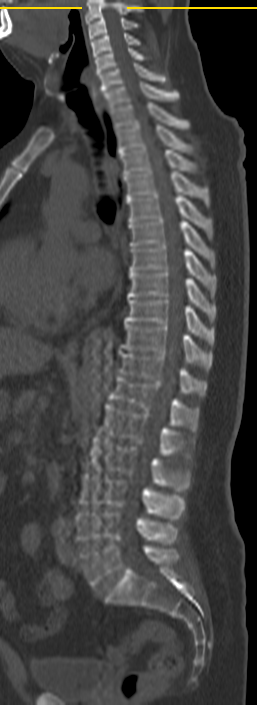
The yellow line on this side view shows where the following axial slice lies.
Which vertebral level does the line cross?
Level: C2.
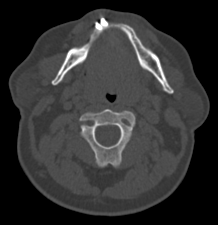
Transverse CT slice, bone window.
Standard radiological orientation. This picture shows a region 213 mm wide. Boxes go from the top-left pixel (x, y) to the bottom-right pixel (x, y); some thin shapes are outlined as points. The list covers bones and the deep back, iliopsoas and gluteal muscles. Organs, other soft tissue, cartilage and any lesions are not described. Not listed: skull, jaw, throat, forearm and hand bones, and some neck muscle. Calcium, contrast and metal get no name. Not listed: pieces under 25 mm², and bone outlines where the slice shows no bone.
C2 vertebra at (79, 109) to (135, 165).